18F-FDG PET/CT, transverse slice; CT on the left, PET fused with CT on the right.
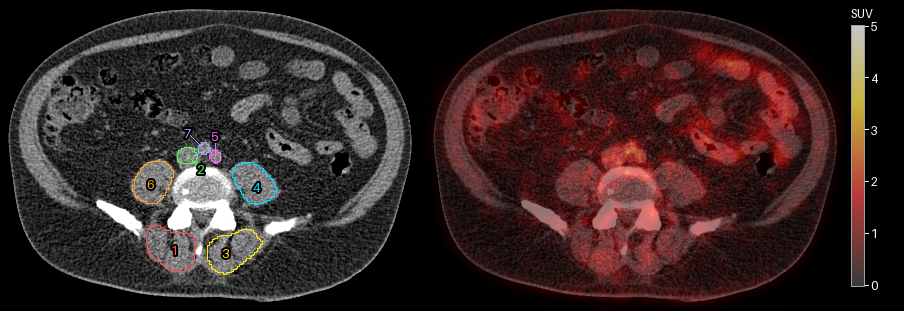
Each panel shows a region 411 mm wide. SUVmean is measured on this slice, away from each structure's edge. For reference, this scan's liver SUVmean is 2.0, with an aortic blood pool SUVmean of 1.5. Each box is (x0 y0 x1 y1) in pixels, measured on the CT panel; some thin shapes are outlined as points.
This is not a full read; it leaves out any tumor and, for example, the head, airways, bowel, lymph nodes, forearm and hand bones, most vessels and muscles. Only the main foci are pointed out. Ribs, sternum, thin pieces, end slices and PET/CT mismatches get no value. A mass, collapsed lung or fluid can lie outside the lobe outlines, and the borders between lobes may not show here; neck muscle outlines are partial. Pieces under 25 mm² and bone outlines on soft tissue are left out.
Lower abdomen, at the iliac crests.
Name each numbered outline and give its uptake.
1: right paraspinal muscles, mean SUV 1.0
2: IVC
3: left paraspinal muscles, mean SUV 0.9
4: left psoas muscle, mean SUV 0.9
5: left common iliac artery
6: right psoas muscle, mean SUV 0.9
7: right common iliac artery
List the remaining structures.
Left iliac bone: (264 218 300 235)
Right iliac bone: outline 97,199 123,208 133,215 140,222 142,229 139,235 98,207 95,203
Vertebrae (parts of two levels): (181 167 214 177) and (167 201 234 229) and (174 218 190 228) and (214 219 230 229); mean SUV 1.4